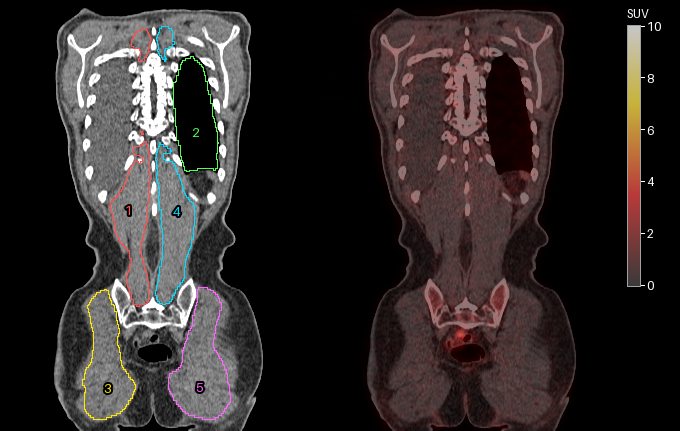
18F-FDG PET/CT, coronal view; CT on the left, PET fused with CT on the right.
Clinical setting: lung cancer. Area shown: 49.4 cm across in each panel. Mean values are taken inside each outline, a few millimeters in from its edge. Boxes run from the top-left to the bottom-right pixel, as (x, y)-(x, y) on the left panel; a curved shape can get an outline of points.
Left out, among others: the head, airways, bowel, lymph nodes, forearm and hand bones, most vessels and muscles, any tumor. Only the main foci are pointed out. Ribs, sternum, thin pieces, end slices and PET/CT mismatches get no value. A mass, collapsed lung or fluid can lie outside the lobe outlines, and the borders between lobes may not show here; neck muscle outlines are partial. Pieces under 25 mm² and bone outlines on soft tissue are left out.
The plane lies in the back part of the trunk.
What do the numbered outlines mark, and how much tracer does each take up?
1: right deep back muscles, SUVmean 0.6
2: left lower lobe, SUVmean 0.5
3: right gluteus maximus, SUVmean 0.6
4: left deep back muscles, SUVmean 0.7
5: left gluteus maximus, SUVmean 0.6
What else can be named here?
Left ilium: (176, 279)-(194, 323); SUVmean 1.7
Right ilium: (112, 279)-(130, 314); SUVmean 1.5
Sacrum: (123, 298)-(183, 329); SUVmean 1.2
Left scapula: outline (233, 26) (237, 26) (238, 31) (226, 43) (221, 52) (221, 59) (227, 77) (227, 98) (226, 106) (224, 106) (225, 84) (224, 73) (220, 63) (220, 52) (217, 43) (214, 40) (208, 40) (203, 30) (205, 30) (209, 39) (216, 39) (223, 43) (230, 36)
Right scapula: outline (70, 34) (75, 44) (82, 49) (91, 47) (96, 39) (100, 37) (98, 44) (84, 54) (83, 72) (79, 82) (81, 98) (83, 99) (82, 106) (79, 106) (77, 93) (77, 82) (82, 68) (82, 60) (79, 52) (70, 46) (68, 42)
Vertebrae (parts of 11 levels): (151, 28)-(155, 35) and (151, 41)-(155, 50) and (167, 47)-(174, 57) and (133, 49)-(138, 57) and (145, 54)-(158, 66) and (135, 66)-(170, 81) and (139, 79)-(149, 98) and (155, 79)-(166, 96) and (156, 96)-(165, 115) and (139, 97)-(150, 117) and (135, 118)-(168, 136) and (135, 137)-(142, 143) and (161, 137)-(169, 143) and (150, 141)-(155, 153) and (151, 161)-(153, 170) and (151, 182)-(155, 192) and (152, 204)-(156, 215); SUVmean 1.2
Right ribs: (95, 49)-(130, 65) and (129, 62)-(136, 72) and (90, 73)-(99, 85) and (133, 77)-(139, 89) and (87, 94)-(95, 106) and (133, 94)-(139, 104) and (131, 111)-(137, 121) and (85, 116)-(90, 128) and (129, 131)-(135, 140) and (84, 139)-(89, 149) and (124, 156)-(132, 170) and (86, 165)-(92, 179) and (98, 189)-(106, 201)
Left ribs: (189, 37)-(201, 46) and (175, 47)-(190, 55) and (199, 58)-(212, 68) and (170, 62)-(177, 72) and (208, 77)-(217, 91) and (166, 77)-(171, 87) and (167, 94)-(171, 104) and (213, 99)-(218, 111) and (168, 112)-(172, 121) and (217, 122)-(222, 134) and (169, 133)-(175, 140) and (219, 144)-(224, 156) and (173, 154)-(181, 166) and (217, 167)-(223, 179) and (206, 193)-(213, 203) and (191, 195)-(194, 200)